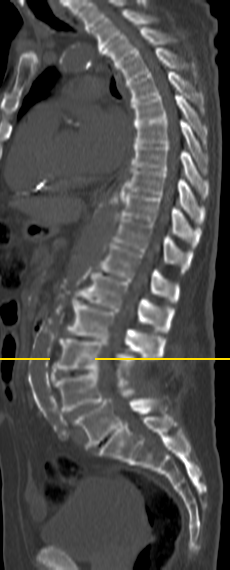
The yellow line on this side view shows where the following axial slice lies.
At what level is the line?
Level: L3.
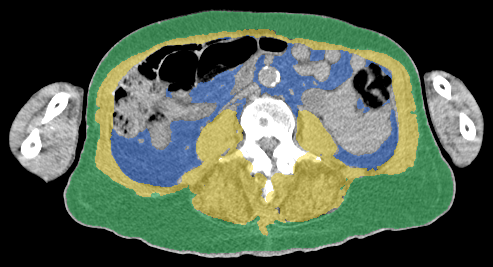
Transverse CT slice, soft-tissue window, with three tissues tinted.
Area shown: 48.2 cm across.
Cross-sectional areas at the third lumbar vertebra:
Yellow: skeletal muscle, 175 cm²
Blue: visceral fat, 86 cm²
Green: subcutaneous fat, 246 cm²